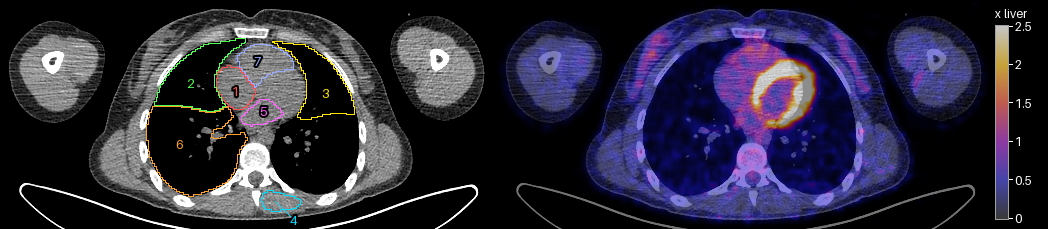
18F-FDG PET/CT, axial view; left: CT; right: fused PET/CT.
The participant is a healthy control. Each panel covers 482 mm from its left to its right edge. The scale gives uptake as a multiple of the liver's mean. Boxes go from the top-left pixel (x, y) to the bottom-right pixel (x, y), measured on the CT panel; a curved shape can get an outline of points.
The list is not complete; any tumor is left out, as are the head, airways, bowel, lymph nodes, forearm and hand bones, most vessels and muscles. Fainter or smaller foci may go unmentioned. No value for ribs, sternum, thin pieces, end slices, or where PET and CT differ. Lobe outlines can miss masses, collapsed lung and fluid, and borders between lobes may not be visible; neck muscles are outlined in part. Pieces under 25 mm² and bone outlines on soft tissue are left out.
The slice passes through the chest.
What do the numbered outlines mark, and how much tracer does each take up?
1: right atrium, mean uptake 0.7 times the liver's
2: right middle lobe, mean uptake 0.2 times the liver's
3: left upper lobe, mean uptake 0.7 times the liver's
4: left deep back muscles, mean uptake 0.3 times the liver's
5: left atrium, mean uptake 1.1 times the liver's
6: right lower lobe, mean uptake 0.3 times the liver's
7: right ventricle, mean uptake 1.1 times the liver's
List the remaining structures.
Left lower lobe: (271, 114) to (357, 194); mean uptake 0.3 times the liver's
Myocardium: outline (285, 70) (295, 70) (306, 82) (303, 106) (290, 117) (285, 117) (284, 112) (297, 98) (297, 85) (293, 81) (264, 84) (257, 91) (262, 79); peak over 2.5 x liver, where the scale ends
Left ventricle: (257, 82) to (296, 111); mean uptake 0.9 times the liver's
Aorta: (257, 127) to (274, 145); mean uptake 0.8 times the liver's
Right deep back muscles: (216, 192) to (253, 211); mean uptake 0.3 times the liver's
Left humerus: (430, 49) to (448, 70); mean uptake 0.3 times the liver's
Right humerus: (42, 51) to (63, 73); mean uptake 0.2 times the liver's
Sternum: (235, 28) to (267, 37)
Vertebrae (parts of two levels): (239, 144) to (270, 186) and (253, 192) to (260, 204)
Right ribs: (157, 55) to (181, 84) and (140, 110) to (147, 127) and (140, 142) to (147, 161) and (211, 169) to (241, 195) and (150, 170) to (161, 189) and (174, 196) to (193, 206)
Left ribs: (325, 55) to (352, 92) and (359, 122) to (364, 141) and (358, 153) to (364, 169) and (269, 168) to (293, 192) and (345, 175) to (355, 191) and (317, 193) to (335, 204)